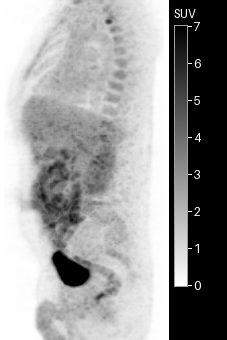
FDG PET of the trunk, maximum intensity projection, lateral view, front of the body on the left, shoulders to thighs, in inverted gray scale.
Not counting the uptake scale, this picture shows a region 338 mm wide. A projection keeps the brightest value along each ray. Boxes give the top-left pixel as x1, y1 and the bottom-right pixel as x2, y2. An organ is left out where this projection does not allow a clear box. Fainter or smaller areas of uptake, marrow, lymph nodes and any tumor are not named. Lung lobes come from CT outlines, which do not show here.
Organs that stand out:
- Bladder: x1=50 y1=248 x2=93 y2=288; peak above the display maximum of SUV 7
- Kidney region: x1=74 y1=137 x2=118 y2=204; SUV up to 5.2 here
Focal uptake at the level of the chest, at x1=104 y1=19 x2=113 y2=24: SUV up to 5.6 here.
Further areas of uptake project over the abdomen or pelvis at x1=38 y1=159 x2=70 y2=220, x1=32 y1=188 x2=42 y2=208, x1=41 y1=213 x2=57 y2=229, x1=59 y1=149 x2=70 y2=160, x1=94 y1=293 x2=105 y2=301 and x1=55 y1=239 x2=61 y2=249; brightest of these: SUV up to 6.5 here.